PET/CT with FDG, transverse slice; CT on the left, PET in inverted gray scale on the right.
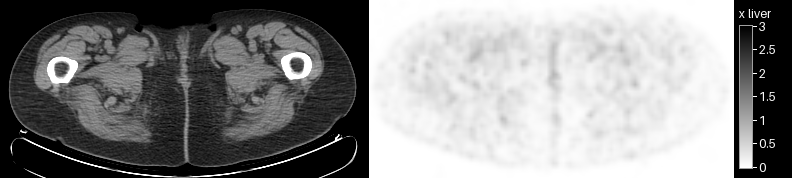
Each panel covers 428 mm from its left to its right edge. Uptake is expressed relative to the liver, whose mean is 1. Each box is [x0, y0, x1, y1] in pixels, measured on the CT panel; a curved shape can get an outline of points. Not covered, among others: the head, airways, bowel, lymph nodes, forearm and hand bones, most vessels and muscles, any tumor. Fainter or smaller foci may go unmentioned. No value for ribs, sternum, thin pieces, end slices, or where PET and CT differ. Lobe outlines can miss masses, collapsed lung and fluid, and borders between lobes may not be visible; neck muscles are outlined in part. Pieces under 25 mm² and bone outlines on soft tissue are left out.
Upper thighs.
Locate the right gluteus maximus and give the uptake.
At [66, 89, 146, 140]; about 0.3 x liver.
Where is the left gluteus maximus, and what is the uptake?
At [232, 88, 299, 136]; about 0.2 x liver.
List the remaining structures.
Right femur: [47, 56, 77, 83]; about 0.4 x liver
Left femur: [281, 52, 311, 79]; about 0.3 x liver